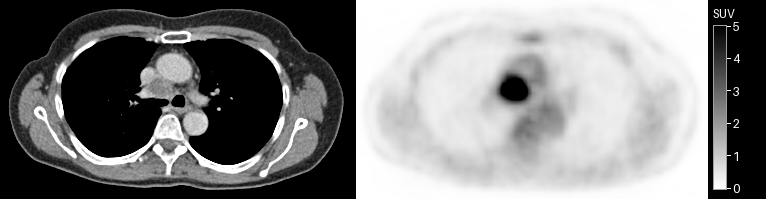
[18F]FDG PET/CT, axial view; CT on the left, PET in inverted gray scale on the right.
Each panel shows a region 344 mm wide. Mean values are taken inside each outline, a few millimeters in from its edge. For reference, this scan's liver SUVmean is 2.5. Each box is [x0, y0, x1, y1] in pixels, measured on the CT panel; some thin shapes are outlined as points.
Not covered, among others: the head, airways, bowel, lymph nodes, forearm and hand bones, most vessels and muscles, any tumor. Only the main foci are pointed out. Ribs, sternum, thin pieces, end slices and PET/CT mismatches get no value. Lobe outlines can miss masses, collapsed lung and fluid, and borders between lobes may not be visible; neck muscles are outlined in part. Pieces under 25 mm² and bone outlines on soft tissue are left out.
Chest.
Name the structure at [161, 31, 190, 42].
Sternum.
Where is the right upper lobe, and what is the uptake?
At [61, 37, 159, 154]; SUVmean 0.5, well below the liver.
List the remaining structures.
Left lower lobe: [191, 123, 270, 163]; SUVmean 0.6, well below the liver
Left deep back muscles: [174, 158, 202, 176]; SUVmean 0.9
Left ribs: [260, 50, 281, 72] and [283, 86, 288, 105] and [272, 117, 282, 140] and outline 184,138 194,151 212,163 231,166 259,157 247,168 236,173 221,171 201,164 183,143
Right scapula: [34, 107, 75, 156]
Left scapula: outline 299,118 305,119 306,125 295,132 288,150 269,167 265,175 261,175 261,172 285,150 295,122
Pulmonary artery: [194, 93, 202, 102]
Right ribs: [72, 43, 94, 59] and [57, 66, 65, 82] and [55, 95, 63, 117] and outline 153,136 153,144 136,159 119,163 92,162 78,151 71,137 98,157 117,158 142,148
Aorta: [157, 53, 191, 82] and [183, 110, 208, 136]; SUVmean 2.1, below the liver
Left upper lobe: [185, 40, 282, 134]; SUVmean 0.5, well below the liver
Vertebrae (parts of two levels): [154, 115, 182, 140] and [175, 146, 184, 151] and [154, 147, 185, 173]; SUVmean 2.6
Right deep back muscles: [135, 157, 164, 174]; SUVmean 1.0
Right lower lobe: [100, 127, 153, 156]
A focus of increased uptake lies in the chest, near the midline, next to the aorta, at [143, 74, 173, 102]; peak above SUV 5, the top of the scale.